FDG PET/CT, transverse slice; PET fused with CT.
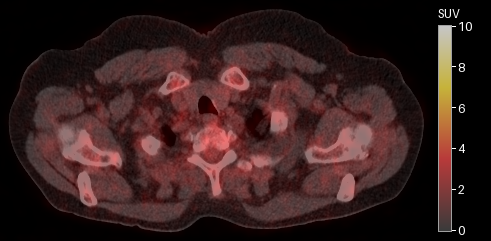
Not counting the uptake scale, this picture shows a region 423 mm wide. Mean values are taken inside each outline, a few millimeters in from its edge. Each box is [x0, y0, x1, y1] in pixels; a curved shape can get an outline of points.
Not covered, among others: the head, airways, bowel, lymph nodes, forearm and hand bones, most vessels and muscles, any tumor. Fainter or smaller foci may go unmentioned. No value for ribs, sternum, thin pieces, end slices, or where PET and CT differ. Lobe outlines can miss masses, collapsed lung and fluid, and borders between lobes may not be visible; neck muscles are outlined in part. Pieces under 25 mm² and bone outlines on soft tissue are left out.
The slice passes through the thoracic inlet.
The right upper lobe is at [168, 132, 170, 141]. The left thyroid lobe is at [204, 82, 229, 110], SUVmean 1.6. Right thyroid lobe, [183, 81, 203, 112], SUVmean 1.4. Left deep back muscles [222, 166, 247, 193]: SUVmean 1.4. Right deep back muscles, [179, 168, 207, 191], SUVmean 1.4. Left clavicle [221, 67, 250, 90]: SUVmean 2.4. Right clavicle [158, 72, 188, 94]: SUVmean 2.3. Left humerus at [350, 122, 374, 151]. Right humerus: [55, 123, 80, 149]. Left scapula, [304, 127, 366, 162] and [337, 173, 354, 200], SUVmean 1.7. The right scapula is at outline 82,129 96,147 113,149 121,157 120,164 88,169 96,200 93,204 84,203 79,195 77,179 84,166 62,153 77,141, SUVmean 1.9. Vertebrae (parts of two levels) [193, 128, 227, 151] and outline 193,154 210,165 215,165 225,155 235,154 235,159 218,171 219,193 213,193 210,175 199,165 188,161 187,158 and [237, 160, 250, 168]: SUVmean 2.8. The right rib is at [142, 137, 159, 153]. The left ribs are at [271, 112, 286, 133] and [253, 155, 272, 165].